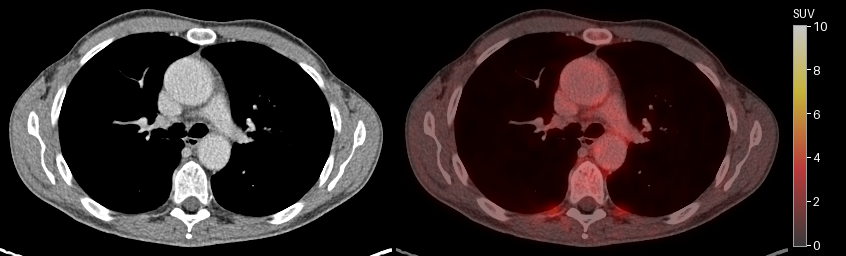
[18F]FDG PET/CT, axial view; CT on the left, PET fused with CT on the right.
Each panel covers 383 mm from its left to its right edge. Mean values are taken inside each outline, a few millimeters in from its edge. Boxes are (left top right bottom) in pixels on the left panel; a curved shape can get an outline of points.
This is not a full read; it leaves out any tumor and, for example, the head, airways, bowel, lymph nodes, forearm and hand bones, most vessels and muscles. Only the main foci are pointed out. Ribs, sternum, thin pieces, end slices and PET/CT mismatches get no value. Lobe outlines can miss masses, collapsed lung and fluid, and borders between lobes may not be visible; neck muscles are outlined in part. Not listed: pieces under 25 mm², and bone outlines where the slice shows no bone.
Thoracic level.
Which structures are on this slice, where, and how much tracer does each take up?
| Structure | Location | Uptake |
|---|---|---|
| left lower lobe | (212 152 317 215) | SUVmean 0.6 |
| right lower lobe | (78 139 183 212) | SUVmean 0.7 |
| left upper lobe | (202 42 332 175) | SUVmean 0.5 |
| right upper lobe | (59 33 195 178) | SUVmean 0.5 |
| aorta | (164 58 212 105) and (198 135 231 169) | SUVmean 2.1 |
| pulmonary artery | (204 95 235 135) | SUVmean 2.4 |
| left deep back muscles | (195 219 231 238) | SUVmean 1.0 |
| right deep back muscles | (152 218 184 237) | SUVmean 1.4 |
| left scapula | outline 359,123 362,123 364,127 364,140 355,147 341,175 329,189 330,182 338,174 341,165 352,151 354,133 | - |
| right scapula | outline 32,112 38,119 38,133 44,144 43,161 53,176 53,182 42,165 41,144 28,130 28,119 | - |
| sternum | (187 28 215 44) | - |
| vertebra | (175 161 206 203) and (170 210 209 231) | SUVmean 2.4 |
| right ribs | (81 41 111 65) and (52 89 64 123) and (58 156 71 185) and (82 199 112 220) | - |
| left ribs | (301 64 323 86) and (330 106 340 131) and (319 158 332 186) and (269 204 301 223) | - |